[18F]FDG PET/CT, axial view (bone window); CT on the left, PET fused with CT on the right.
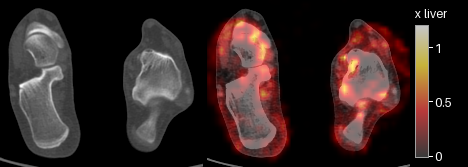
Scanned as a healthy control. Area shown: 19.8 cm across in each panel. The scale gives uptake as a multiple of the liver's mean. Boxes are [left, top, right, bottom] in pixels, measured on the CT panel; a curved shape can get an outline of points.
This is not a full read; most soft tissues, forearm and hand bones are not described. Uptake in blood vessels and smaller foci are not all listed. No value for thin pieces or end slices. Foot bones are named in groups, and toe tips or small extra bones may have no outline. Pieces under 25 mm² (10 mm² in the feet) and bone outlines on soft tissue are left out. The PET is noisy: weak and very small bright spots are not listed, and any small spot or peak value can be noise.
Ankle or foot level.
The left tarsal bones are at [132, 49, 181, 143], mean uptake 0.2 times the liver's. Right tarsal bones, [18, 22, 68, 148], mean uptake 0.2 times the liver's.